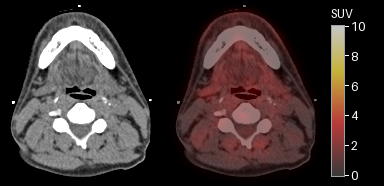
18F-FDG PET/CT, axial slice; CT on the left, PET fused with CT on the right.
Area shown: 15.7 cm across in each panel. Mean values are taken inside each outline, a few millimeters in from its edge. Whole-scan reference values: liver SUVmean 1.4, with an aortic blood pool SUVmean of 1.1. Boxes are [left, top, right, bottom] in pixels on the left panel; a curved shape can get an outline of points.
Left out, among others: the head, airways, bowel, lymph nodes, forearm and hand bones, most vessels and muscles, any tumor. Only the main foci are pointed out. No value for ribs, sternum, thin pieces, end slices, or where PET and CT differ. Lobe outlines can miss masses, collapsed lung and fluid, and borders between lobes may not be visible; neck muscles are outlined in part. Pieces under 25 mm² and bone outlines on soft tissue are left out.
Level of the middle cervical spine.
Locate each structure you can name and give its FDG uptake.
Cervical vertebrae (parts of two levels): [68, 103, 92, 122] and [50, 109, 60, 115] and [55, 119, 67, 125] and [93, 119, 106, 130] and [53, 125, 87, 147]; SUVmean about 1.4